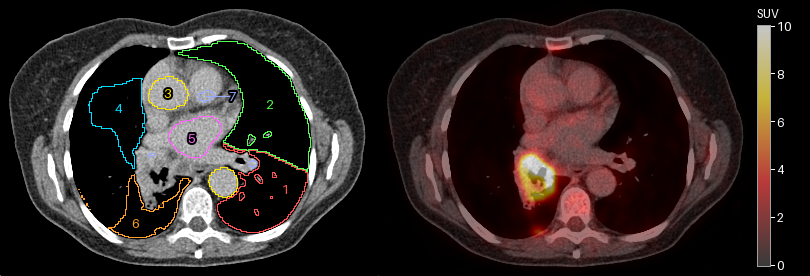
PET/CT with FDG, axial view; left: CT; right: fused PET/CT.
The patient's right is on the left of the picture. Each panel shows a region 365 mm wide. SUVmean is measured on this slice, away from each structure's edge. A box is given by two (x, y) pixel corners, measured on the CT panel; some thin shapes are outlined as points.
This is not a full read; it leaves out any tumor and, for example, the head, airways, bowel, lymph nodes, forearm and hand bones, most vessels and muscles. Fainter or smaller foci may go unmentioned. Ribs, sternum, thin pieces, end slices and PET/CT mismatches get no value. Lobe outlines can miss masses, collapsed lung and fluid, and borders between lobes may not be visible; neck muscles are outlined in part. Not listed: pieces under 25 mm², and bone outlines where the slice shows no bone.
Chest.
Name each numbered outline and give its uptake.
1: left lower lobe, SUVmean 0.6
2: left upper lobe, SUVmean 0.3
3: aorta, SUVmean 1.8
4: right middle lobe
5: left atrium, SUVmean 1.2
6: right lower lobe, SUVmean 0.8
7: pulmonary artery
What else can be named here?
Right upper lobe: outline (135, 46) (168, 52) (152, 63) (142, 77) (98, 86) (87, 104) (91, 125) (114, 133) (122, 157) (134, 169) (125, 186) (124, 214) (113, 226) (106, 226) (83, 200) (85, 198) (75, 182) (69, 132) (78, 98) (89, 78) (118, 50); SUVmean 0.4
Right atrium: (142, 70)-(159, 103)
Right ventricular outflow tract at its junction with the pulmonary artery: (186, 63)-(222, 94); SUVmean 1.4
Left deep back muscles: (203, 240)-(239, 254); SUVmean 1.2
Right deep back muscles: (155, 238)-(193, 254); SUVmean 1.1
Left scapula: (327, 136)-(338, 177)
Right scapula: (47, 156)-(61, 199)
Sternum: (167, 37)-(193, 49)
Vertebrae (parts of two levels): (183, 187)-(211, 223) and (168, 227)-(230, 242) and (195, 249)-(201, 257); SUVmean 3.0
Right ribs: (74, 66)-(96, 95) and (63, 110)-(71, 131) and (65, 152)-(71, 179) and outline (81, 207) (85, 207) (97, 221) (122, 242) (112, 242) (106, 239) (89, 222)
Left ribs: (268, 56)-(291, 77) and (300, 98)-(311, 120) and (308, 150)-(314, 185) and (243, 223)-(288, 240)
Focal uptake in the chest, right of the midline, next to the right lower lobe, at (138, 152)-(181, 204): peak above SUV 10, the top of the scale. A focus of increased uptake lies in the chest, right of the midline, next to the right lower lobe, at (154, 227)-(167, 235); peak SUV 5.1 in this picture.